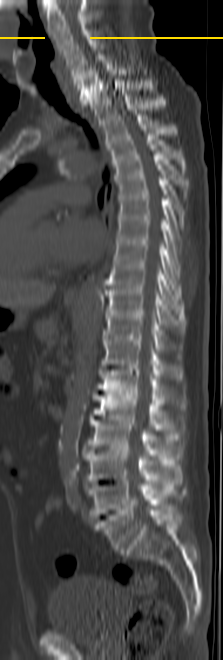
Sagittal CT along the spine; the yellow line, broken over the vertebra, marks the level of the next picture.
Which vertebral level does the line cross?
The slice is at C3.
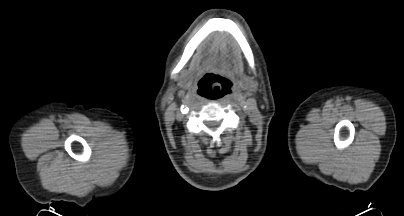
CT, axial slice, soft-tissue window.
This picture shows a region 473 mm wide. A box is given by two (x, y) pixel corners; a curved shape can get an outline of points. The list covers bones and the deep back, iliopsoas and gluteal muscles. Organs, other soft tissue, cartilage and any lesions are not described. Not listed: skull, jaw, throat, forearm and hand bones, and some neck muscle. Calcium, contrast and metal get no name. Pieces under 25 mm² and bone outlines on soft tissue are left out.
The C3 vertebra is at (188, 104)-(237, 143). Left humerus: (334, 119)-(354, 148). Right humerus at (65, 135)-(90, 161).